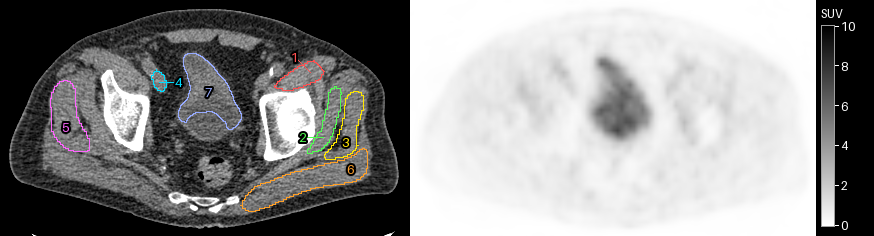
[18F]FDG PET/CT, axial view; left: CT; right: PET, darker meaning more uptake.
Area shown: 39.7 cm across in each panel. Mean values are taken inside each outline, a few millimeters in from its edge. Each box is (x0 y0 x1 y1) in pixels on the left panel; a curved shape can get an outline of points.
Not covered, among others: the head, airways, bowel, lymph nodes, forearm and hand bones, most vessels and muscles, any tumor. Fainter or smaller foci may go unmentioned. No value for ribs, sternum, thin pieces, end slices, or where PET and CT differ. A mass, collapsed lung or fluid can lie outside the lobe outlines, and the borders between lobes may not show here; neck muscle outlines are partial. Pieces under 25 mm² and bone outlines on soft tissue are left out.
Pelvic level.
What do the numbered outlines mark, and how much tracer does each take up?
1: left iliopsoas muscle, mean SUV 1.0
2: left gluteus minimus, mean SUV 0.9
3: left gluteus medius, mean SUV 0.8
4: right external iliac vein
5: right gluteus medius, mean SUV 0.9
6: left gluteus maximus, mean SUV 0.7
7: bladder, SUV up to 6.5 here
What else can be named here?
Left external iliac or femoral artery: (270 63 284 76)
Right external iliac artery: (142 58 155 74)
Left external iliac or femoral vein: (256 72 270 88)
Right gluteus maximus: outline 50,137 74,154 143,178 169,200 169,207 151,207 135,197 50,170 43,161 43,148; mean SUV 0.7
Right gluteus minimus: (79 74 113 141); mean SUV 1.0
Right iliopsoas muscle: (93 52 147 93); mean SUV 1.0
Left iliac bone and acetabulum: (259 89 313 161); mean SUV 1.1
Right iliac bone: (102 71 149 150); mean SUV 1.3
Sacrum: (170 192 238 211)